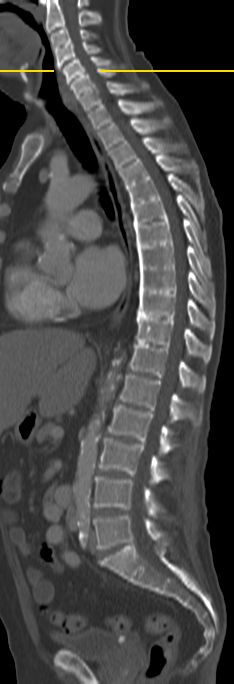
The yellow line on this side view shows where the following axial slice lies.
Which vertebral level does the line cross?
The line crosses the C5 vertebral body.
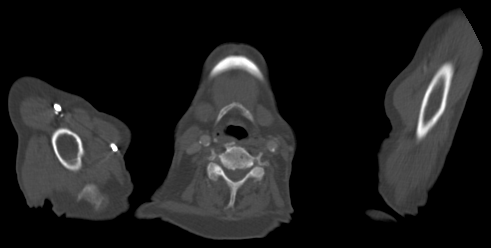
Axial CT, bone window.
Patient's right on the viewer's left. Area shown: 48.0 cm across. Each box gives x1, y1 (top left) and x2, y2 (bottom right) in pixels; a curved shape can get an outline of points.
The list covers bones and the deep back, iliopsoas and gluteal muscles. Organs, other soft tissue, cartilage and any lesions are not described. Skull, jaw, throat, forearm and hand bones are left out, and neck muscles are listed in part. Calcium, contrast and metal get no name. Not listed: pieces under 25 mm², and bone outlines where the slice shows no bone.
Structures:
C5 vertebra: x1=207 y1=142 x2=268 y2=168
Part of C6: outline 210,162 220,166 232,182 239,182 256,166 263,169 263,174 260,179 256,179 254,173 247,177 235,189 232,207 227,207 230,186 220,174 215,179 210,179 207,173
Left humerus: x1=415 y1=63 x2=452 y2=143
Right humerus: x1=52 y1=127 x2=84 y2=173
Right scapula: x1=77 y1=184 x2=102 y2=208
Left deep back muscles (part): x1=241 y1=191 x2=262 y2=208
Right deep back muscles (part): x1=198 y1=188 x2=219 y2=207